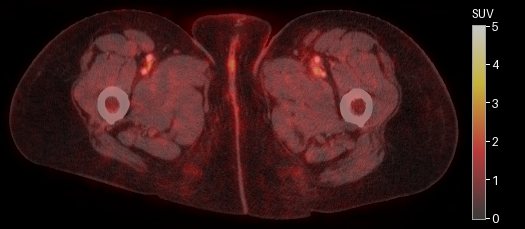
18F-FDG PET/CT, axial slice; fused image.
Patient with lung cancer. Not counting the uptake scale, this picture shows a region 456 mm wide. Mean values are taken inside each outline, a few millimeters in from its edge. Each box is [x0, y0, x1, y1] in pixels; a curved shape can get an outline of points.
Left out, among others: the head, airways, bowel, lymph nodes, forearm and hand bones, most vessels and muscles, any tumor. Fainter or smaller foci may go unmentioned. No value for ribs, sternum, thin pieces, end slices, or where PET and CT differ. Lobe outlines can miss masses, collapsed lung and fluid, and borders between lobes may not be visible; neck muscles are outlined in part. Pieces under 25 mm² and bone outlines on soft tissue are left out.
Upper thighs.
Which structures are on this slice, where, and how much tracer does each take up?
[{"structure": "left gluteus maximus", "location": "[330, 137, 381, 181]", "uptake": "SUVmean 0.7"}, {"structure": "right gluteus maximus", "location": "[97, 136, 135, 161]", "uptake": "SUVmean 0.6"}, {"structure": "left femur", "location": "[340, 88, 372, 126]", "uptake": "SUVmean 0.9"}, {"structure": "right femur", "location": "[97, 86, 128, 123]", "uptake": "SUVmean 0.8"}]